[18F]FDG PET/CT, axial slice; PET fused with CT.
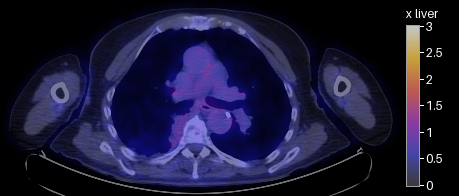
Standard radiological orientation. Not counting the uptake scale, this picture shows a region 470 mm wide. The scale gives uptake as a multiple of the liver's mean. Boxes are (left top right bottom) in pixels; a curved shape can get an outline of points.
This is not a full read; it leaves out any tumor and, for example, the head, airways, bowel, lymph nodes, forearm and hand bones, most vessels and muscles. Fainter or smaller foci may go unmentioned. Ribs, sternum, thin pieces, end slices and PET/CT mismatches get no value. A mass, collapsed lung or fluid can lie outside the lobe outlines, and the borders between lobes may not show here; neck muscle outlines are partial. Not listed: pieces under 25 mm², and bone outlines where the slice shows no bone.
The slice passes through the chest.
Outlined structures:
Left lower lobe: (211 123 284 160); mean uptake 0.3 times the liver's
Right lower lobe: (121 111 187 155); mean uptake 0.5 times the liver's
Left upper lobe: (205 28 291 134); mean uptake 0.2 times the liver's
Right upper lobe: (111 29 204 138); mean uptake 0.2 times the liver's
Aorta: (183 46 210 73) and (207 110 230 134); mean uptake 0.7 times the liver's
Pulmonary artery: (194 65 231 100) and (241 116 247 123); mean uptake 0.7 times the liver's
Left deep back muscles: (199 159 226 173); mean uptake 0.4 times the liver's
Right deep back muscles: (167 158 191 172); mean uptake 0.4 times the liver's
Left humerus: (334 76 350 95); mean uptake 0.1 times the liver's
Right humerus: (51 82 68 102); mean uptake 0.2 times the liver's
Left scapula: (269 147 298 171)
Right scapula: (101 142 113 154) and (118 159 134 173)
Sternum: (184 16 211 29)
Vertebrae (parts of two levels): (182 116 207 143) and (200 148 207 155) and (183 149 191 154) and (202 152 208 156) and (214 159 220 162) and (192 162 196 177); mean uptake 0.7 times the liver's
Right ribs: (136 29 159 57) and (107 88 114 101) and (105 107 110 118) and (109 126 116 137) and (152 143 182 163) and (121 148 134 160)
Left ribs: (244 33 256 45) and (284 84 291 97) and (292 109 296 120) and (285 130 292 140) and outline 209,140 221,152 247,165 233,164 220,158 207,145 and (266 150 279 162)